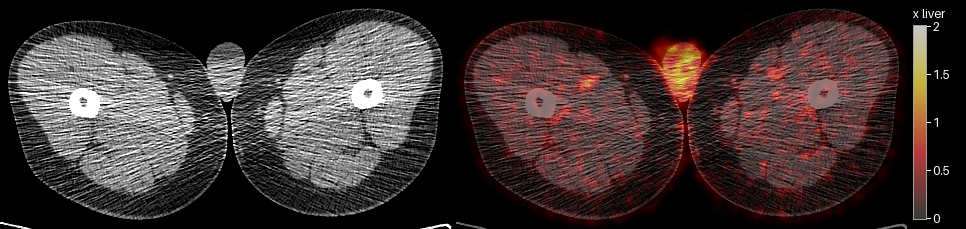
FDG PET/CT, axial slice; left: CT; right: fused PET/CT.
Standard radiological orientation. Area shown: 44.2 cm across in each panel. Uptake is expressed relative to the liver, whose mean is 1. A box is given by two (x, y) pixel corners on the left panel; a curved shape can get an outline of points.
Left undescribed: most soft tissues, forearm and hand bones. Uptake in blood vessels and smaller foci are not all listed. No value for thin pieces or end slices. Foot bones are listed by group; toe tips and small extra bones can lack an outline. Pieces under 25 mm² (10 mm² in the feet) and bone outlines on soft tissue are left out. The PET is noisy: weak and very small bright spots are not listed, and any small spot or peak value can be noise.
The slice passes through the thighs.
The left femur is at (351, 78)-(383, 108), about 0.2 x liver. Right femur, (68, 87)-(100, 117), about 0.2 x liver.
A focus of increased uptake lies between the thighs, at (202, 44)-(246, 98); up to 1.6 x liver.